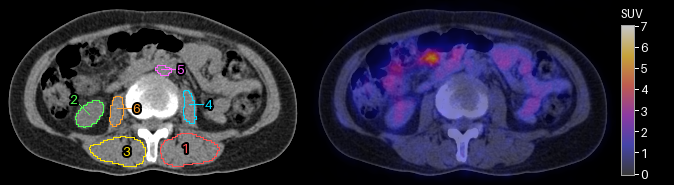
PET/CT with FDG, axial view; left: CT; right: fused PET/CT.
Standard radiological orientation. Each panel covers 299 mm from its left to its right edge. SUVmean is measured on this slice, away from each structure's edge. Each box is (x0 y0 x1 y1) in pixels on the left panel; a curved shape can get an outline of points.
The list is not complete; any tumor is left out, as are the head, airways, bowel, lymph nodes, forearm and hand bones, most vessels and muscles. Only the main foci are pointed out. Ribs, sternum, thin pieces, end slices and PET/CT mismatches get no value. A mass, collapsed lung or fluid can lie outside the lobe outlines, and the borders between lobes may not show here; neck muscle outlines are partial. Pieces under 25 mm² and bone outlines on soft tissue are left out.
The slice passes through the abdomen.
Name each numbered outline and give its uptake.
1: left deep back muscles, SUVmean 0.6
2: right kidney
3: right deep back muscles, SUVmean 0.7
4: left psoas, SUVmean 0.7
5: aorta
6: right psoas, SUVmean 0.8
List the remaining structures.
Vertebra: (125 87 177 118) and (138 129 167 161); SUVmean 1.3
Further areas of uptake in the abdomen or pelvis: (114 53 127 62); peak SUV 5.7 in this picture.